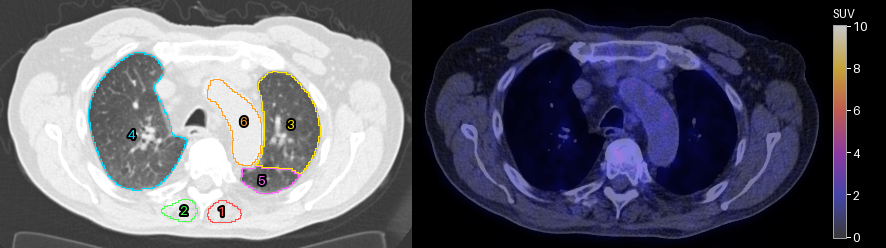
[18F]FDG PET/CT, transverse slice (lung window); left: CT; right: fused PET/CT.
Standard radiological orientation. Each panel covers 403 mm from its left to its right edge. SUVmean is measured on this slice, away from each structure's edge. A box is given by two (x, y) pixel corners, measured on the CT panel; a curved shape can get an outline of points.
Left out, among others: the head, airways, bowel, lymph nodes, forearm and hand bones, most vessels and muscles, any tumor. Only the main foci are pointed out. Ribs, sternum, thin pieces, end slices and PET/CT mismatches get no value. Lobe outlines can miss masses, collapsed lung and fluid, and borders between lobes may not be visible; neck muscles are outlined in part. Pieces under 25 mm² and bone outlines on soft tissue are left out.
The slice passes through the chest.
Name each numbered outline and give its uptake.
1: left paraspinal muscles, mean SUV 0.8
2: right paraspinal muscles, mean SUV 0.9
3: upper lobe of the left lung, mean SUV 0.7
4: upper lobe of the right lung, mean SUV 0.6
5: lower lobe of the left lung, mean SUV 0.7
6: aorta, mean SUV 1.7
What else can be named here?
Left clavicle: (241, 61)-(249, 68)
Left scapula: outline (360, 132) (364, 136) (356, 148) (347, 171) (308, 209) (306, 204) (320, 196) (345, 169) (351, 156) (351, 135)
Right scapula: outline (48, 124) (56, 125) (60, 129) (61, 155) (71, 173) (81, 184) (90, 188) (96, 201) (92, 200) (89, 191) (74, 180) (64, 168) (58, 152) (58, 143) (45, 130)
Sternum: (176, 40)-(246, 61)
Vertebrae (parts of three levels): (193, 139)-(226, 161) and (190, 149)-(223, 185) and (188, 188)-(221, 214) and (167, 196)-(180, 204); mean SUV 2.0
Right ribs: (118, 43)-(135, 56) and (82, 69)-(97, 90) and (78, 111)-(86, 139) and outline (90, 163) (114, 186) (112, 190) (115, 195) (127, 201) (105, 192) (91, 175) (88, 167) and (148, 182)-(185, 202)
Left ribs: (268, 51)-(283, 68) and (310, 85)-(326, 110) and (319, 139)-(328, 165) and (225, 165)-(234, 181) and (285, 182)-(311, 202)